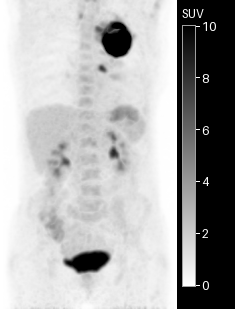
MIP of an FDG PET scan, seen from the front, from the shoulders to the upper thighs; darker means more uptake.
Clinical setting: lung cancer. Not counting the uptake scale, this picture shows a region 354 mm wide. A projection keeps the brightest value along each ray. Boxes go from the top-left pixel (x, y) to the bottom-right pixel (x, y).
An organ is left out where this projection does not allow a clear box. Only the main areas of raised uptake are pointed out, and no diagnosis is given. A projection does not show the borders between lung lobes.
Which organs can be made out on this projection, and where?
| Structure | Location | Uptake |
|---|---|---|
| liver | (25, 104) to (117, 177) | around SUV 2.0 as projected |
| left kidney | (101, 122) to (134, 179) | SUV up to 8.4 here |
| right kidney | (39, 132) to (74, 189) | SUV up to 7.0 here |
| bladder | (60, 245) to (111, 275) | peak above the display maximum of SUV 10 |
Increased uptake in the chest, left of the midline covers (91, 14) to (135, 63) (peak above the display maximum of SUV 10). A focus of increased uptake lies in the chest, left of the midline, at (95, 62) to (108, 74); SUV up to 7.8 here. Focal uptake over the right lobe of the thyroid, at (77, 13) to (83, 20): SUV up to 3.9 here.